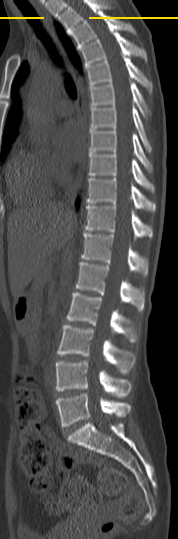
Sagittal CT along the spine; the yellow line, broken over the vertebra, marks the level of the next picture.
Level: T2.
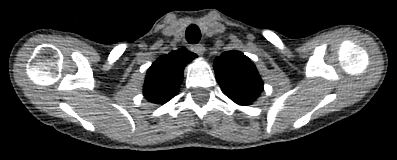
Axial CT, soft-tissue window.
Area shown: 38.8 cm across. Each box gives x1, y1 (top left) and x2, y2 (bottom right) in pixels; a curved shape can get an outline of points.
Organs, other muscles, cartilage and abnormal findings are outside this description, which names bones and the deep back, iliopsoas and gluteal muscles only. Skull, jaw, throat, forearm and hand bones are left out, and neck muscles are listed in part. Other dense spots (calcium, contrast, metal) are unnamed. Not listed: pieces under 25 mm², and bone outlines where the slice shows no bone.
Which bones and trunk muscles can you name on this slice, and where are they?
[{"structure": "T2 vertebra", "location": "x1=186 y1=61 x2=215 y2=86"}, {"structure": "part of T3", "location": "outline 212,92 218,101 225,102 232,110 231,114 212,108 200,117 188,106 175,115 170,114 172,107 185,101 189,93 195,105 203,107"}, {"structure": "left 1st rib", "location": "x1=244 y1=53 x2=257 y2=60"}, {"structure": "left 2nd rib", "location": "x1=264 y1=84 x2=271 y2=94"}, {"structure": "left 3rd rib", "location": "x1=216 y1=88 x2=260 y2=115"}, {"structure": "right 1st rib", "location": "x1=140 y1=62 x2=151 y2=71"}, {"structure": "right 2nd rib", "location": "x1=133 y1=95 x2=142 y2=105"}, {"structure": "right 3rd rib", "location": "x1=153 y1=92 x2=184 y2=115"}, {"structure": "left clavicle", "location": "x1=263 y1=31 x2=284 y2=49"}, {"structure": "right clavicle", "location": "x1=108 y1=44 x2=125 y2=63"}, {"structure": "left humerus", "location": "x1=338 y1=39 x2=369 y2=76"}, {"structure": "right humerus", "location": "x1=26 y1=44 x2=63 y2=86"}, {"structure": "left scapula", "location": "x1=306 y1=44 x2=339 y2=80 and outline 329,94 335,94 335,97 316,109 305,123 297,127 293,125 and x1=266 y1=95 x2=286 y2=129"}, {"structure": "right scapula", "location": "x1=58 y1=52 x2=93 y2=90 and x1=59 y1=103 x2=93 y2=130 and x1=119 y1=108 x2=127 y2=116"}, {"structure": "left deep back muscles", "location": "x1=204 y1=110 x2=228 y2=129"}, {"structure": "right deep back muscles", "location": "x1=170 y1=109 x2=197 y2=129"}]